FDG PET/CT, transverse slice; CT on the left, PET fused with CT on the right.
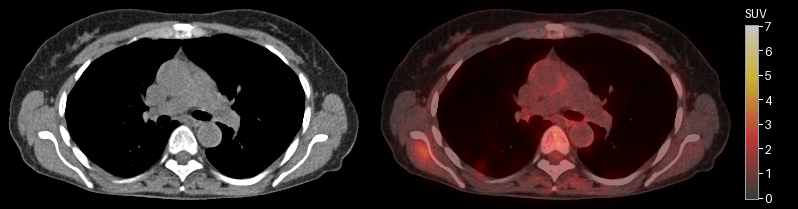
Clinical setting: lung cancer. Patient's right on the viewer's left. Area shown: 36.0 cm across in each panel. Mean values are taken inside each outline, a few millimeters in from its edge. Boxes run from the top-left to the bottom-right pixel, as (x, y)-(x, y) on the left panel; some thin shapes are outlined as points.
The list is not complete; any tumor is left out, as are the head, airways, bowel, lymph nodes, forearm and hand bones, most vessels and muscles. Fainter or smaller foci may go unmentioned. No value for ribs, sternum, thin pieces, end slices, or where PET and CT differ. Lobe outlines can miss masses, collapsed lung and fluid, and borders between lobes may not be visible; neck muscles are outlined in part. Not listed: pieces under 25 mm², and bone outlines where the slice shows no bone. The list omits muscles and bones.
The slice passes through the chest.
On this slice:
- Left lower lobe: (206, 124)-(288, 177); SUVmean about 0.5
- Right lower lobe: (75, 121)-(178, 177); SUVmean about 0.6
- Left upper lobe: (182, 35)-(304, 141); SUVmean about 0.3
- Right upper lobe: (66, 39)-(179, 140); SUVmean about 0.3
- Aorta: (157, 59)-(190, 94) and (197, 122)-(221, 146); SUVmean about 1.3
- Pulmonary artery: (163, 73)-(239, 126); SUVmean about 1.2
A focus of increased uptake lies in the chest, right of the midline, next to the right scapula, at (48, 148)-(56, 156); peak SUV 3.2 in this picture.